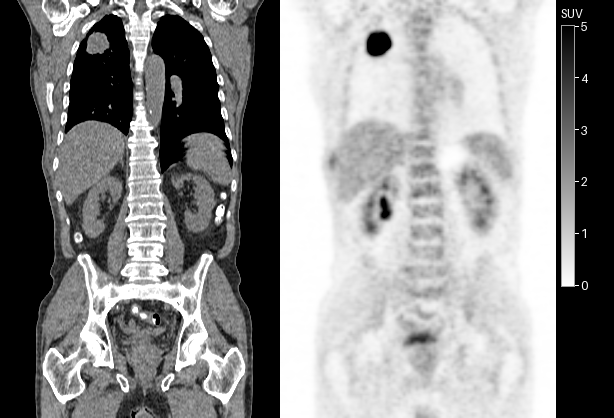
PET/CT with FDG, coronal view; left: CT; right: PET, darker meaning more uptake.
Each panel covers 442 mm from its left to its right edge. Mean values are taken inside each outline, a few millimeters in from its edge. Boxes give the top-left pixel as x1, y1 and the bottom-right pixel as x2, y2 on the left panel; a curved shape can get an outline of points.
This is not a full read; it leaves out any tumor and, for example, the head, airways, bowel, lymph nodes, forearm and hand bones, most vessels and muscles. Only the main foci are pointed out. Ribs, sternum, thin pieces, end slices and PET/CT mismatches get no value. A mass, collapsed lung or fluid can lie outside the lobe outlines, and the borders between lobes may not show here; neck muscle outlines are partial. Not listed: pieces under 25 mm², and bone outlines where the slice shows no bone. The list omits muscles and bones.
The plane lies in the back part of the trunk.
Right adrenal gland at x1=120 y1=157 x2=123 y2=166. Urinary bladder: x1=126 y1=337 x2=134 y2=342. Left kidney x1=172 y1=172 x2=214 y2=231: SUVmean 2.1. Right kidney x1=82 y1=174 x2=121 y2=237: SUVmean 2.2. The liver is at x1=57 y1=122 x2=123 y2=203, SUVmean 1.6. Left lower lobe x1=160 y1=67 x2=228 y2=171 and x1=227 y1=146 x2=231 y2=164: SUVmean 0.3. Right lower lobe, x1=65 y1=66 x2=131 y2=134, SUVmean 0.4. The left upper lobe is at x1=152 y1=15 x2=214 y2=70 and x1=215 y1=81 x2=217 y2=87, SUVmean 0.3. Right upper lobe x1=73 y1=15 x2=129 y2=70: SUVmean 0.5. Spleen, x1=186 y1=133 x2=230 y2=185, SUVmean 1.5. Aorta x1=146 y1=56 x2=164 y2=125: SUVmean 1.3. Pulmonary artery at x1=174 y1=81 x2=181 y2=96.
On PET there is increased uptake at x1=134 y1=337 x2=144 y2=340, in or next to the urinary bladder (peak SUV 4.2 in this picture). Increased uptake in or close to the right kidney lies at x1=101 y1=197 x2=109 y2=218; peak above SUV 5, the top of the scale.
There is a focus of increased uptake in the right lung field, in or next to the right upper lobe (peak above SUV 5, the top of the scale), at x1=86 y1=30 x2=111 y2=55.